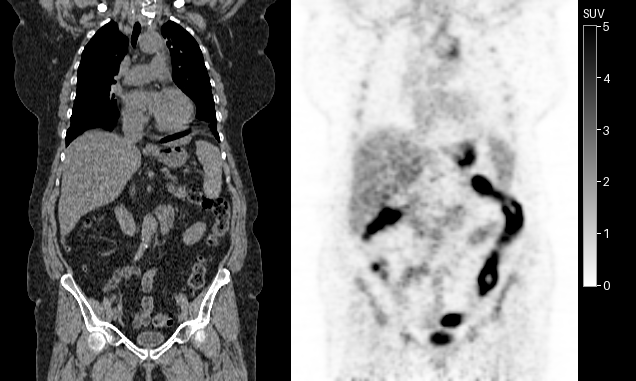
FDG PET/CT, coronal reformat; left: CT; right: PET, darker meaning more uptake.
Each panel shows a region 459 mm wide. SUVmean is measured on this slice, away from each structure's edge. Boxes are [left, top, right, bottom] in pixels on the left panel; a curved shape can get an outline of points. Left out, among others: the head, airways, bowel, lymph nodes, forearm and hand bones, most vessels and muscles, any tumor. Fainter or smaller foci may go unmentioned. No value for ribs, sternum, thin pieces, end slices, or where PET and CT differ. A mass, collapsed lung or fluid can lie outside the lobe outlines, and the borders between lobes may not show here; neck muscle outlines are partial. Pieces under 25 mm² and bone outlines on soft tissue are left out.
The plane lies in the middle of the trunk.
Structures:
- Bladder: [136, 330, 163, 346]; peak above the display maximum of SUV 5
- Liver: [58, 130, 127, 235] and [131, 148, 139, 170] and [167, 137, 190, 144]; mean SUV 2.0
- Lower lobe of the left lung: [195, 99, 218, 140] and outline 184,130 190,130 182,136 177,136 176,138 166,140 165,142 160,142 160,139 162,139 163,137; mean SUV 0.4
- Lower lobe of the right lung: [65, 107, 119, 144]; mean SUV 0.4
- Middle lobe of the right lung: [73, 86, 116, 110]; mean SUV 0.3
- Upper lobe of the left lung: [161, 21, 212, 102]; mean SUV 0.4
- Upper lobe of the right lung: [76, 21, 127, 93]; mean SUV 0.3
- Pancreas: [172, 186, 186, 198]
- Spleen: [195, 139, 221, 196]; mean SUV 1.8
- Stomach with its contents: [150, 143, 188, 168]; mean SUV 3.6; within 1 cm of its outline or inside it: peak above the display maximum of SUV 5
- Right lobe of the thyroid: [128, 0, 132, 12]
- Heart muscle: outline 164,88 179,88 190,98 193,105 190,121 181,129 162,130 156,125 154,113 163,122 172,124 181,120 187,112 187,105 183,99 174,93 163,93; mean SUV 0.7
- Left atrium: [125, 88, 161, 112]; mean SUV 1.3
- Right atrium: [122, 105, 144, 127]; mean SUV 1.4
- Left ventricle: [156, 94, 186, 123]; mean SUV 1.2
- Aorta: [140, 212, 157, 245] and [140, 32, 162, 52]; mean SUV 1.5
- Left iliac artery: [175, 295, 177, 301]
- Right common iliac artery: [133, 246, 144, 262]
- Right iliac artery: [111, 295, 115, 301]
- Left external iliac or femoral vein: [177, 313, 183, 322]
- Right iliac vein: [111, 306, 117, 320]
- IVC: [122, 122, 141, 177] and [128, 182, 135, 198]; mean SUV 1.1
- Portal or splenic vein: [168, 184, 174, 190]
- Pulmonary artery: [123, 56, 165, 85]; mean SUV 1.3
- Left gluteus medius: [219, 283, 237, 327]; mean SUV 0.6
- Right gluteus medius: [55, 297, 69, 333]; mean SUV 0.7
- Left gluteus minimus: [212, 291, 224, 329]; mean SUV 0.5
- Right gluteus minimus: [67, 291, 80, 327]; mean SUV 0.7
- Left iliopsoas muscle: outline 212,280 197,311 192,316 184,318 178,303 179,293 190,302 and [201, 338, 218, 359]; mean SUV 0.7
- Right iliopsoas muscle: [81, 293, 110, 320] and [76, 347, 94, 365]; mean SUV 0.7
- Left pelvic bone: outline 219,268 228,270 228,281 216,289 208,313 208,322 195,327 186,341 173,341 157,359 153,359 150,356 152,349 157,349 167,342 181,323 197,316 203,298 214,281; mean SUV 1.7
- Right pelvic bone: outline 67,272 95,316 100,321 106,321 117,328 125,339 135,347 144,349 146,351 144,359 140,359 129,350 124,342 111,344 99,333 87,329 78,300 60,282 62,274; mean SUV 1.5
- Left clavicle: [175, 0, 183, 7]
- Right clavicle: [98, 4, 105, 12]
- Left femur: [194, 328, 205, 342]
- Right femur: [88, 330, 105, 350]; mean SUV 0.6
- Right ribs: [100, 19, 108, 25] and [87, 30, 94, 37] and [79, 47, 82, 53] and [74, 62, 78, 68] and [71, 77, 75, 83] and [70, 92, 75, 98] and [67, 109, 71, 117] and [62, 130, 66, 136] and [60, 152, 63, 159] and [56, 178, 58, 183]
- Left ribs: [170, 17, 179, 22] and [187, 28, 193, 35] and [200, 45, 204, 52] and [205, 62, 208, 68] and [210, 79, 214, 85] and [214, 96, 218, 102] and [216, 113, 221, 119] and [219, 131, 222, 140] and [222, 152, 224, 159] and [227, 176, 229, 179]
There is a focus of increased uptake in the chest, left of the midline, next to the aorta and the pulmonary artery (SUV up to 3.7 here), at [159, 49, 165, 55].
There is also increased uptake at [208, 201, 230, 241], [187, 251, 206, 296] and [82, 265, 87, 269] (highest among them: peak above the display maximum of SUV 5), outside the named organs. Uptake is also increased at [73, 206, 110, 237], [180, 175, 213, 202] and [150, 313, 169, 326] (highest among them: peak above the display maximum of SUV 5).